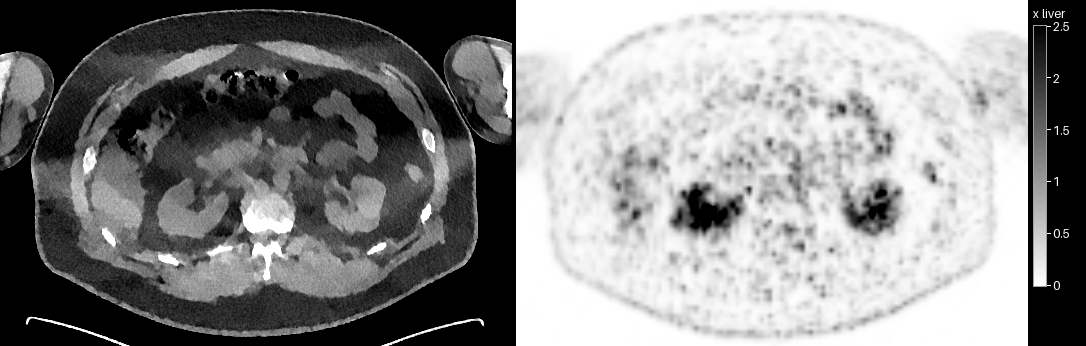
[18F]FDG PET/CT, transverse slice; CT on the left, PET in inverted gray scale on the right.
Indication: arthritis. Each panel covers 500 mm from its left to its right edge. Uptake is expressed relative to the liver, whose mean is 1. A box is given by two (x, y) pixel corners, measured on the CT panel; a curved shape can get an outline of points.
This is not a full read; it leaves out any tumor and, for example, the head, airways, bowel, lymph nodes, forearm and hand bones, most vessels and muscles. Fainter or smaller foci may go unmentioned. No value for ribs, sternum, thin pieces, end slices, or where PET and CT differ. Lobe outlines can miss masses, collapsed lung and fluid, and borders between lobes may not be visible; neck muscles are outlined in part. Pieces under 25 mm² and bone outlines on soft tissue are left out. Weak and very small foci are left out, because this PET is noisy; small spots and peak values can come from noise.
The slice passes through the abdomen.
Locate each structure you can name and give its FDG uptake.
[{"structure": "left kidney", "location": "(325, 175)-(386, 230)", "uptake": "mean uptake 1.8 times the liver's"}, {"structure": "right kidney", "location": "(156, 178)-(228, 237)", "uptake": "mean uptake 2.2 times the liver's"}, {"structure": "liver", "location": "(92, 153)-(142, 229)", "uptake": "here 0.9 times the whole liver's mean"}, {"structure": "pancreas", "location": "(219, 139)-(257, 164)", "uptake": "mean uptake 0.6 times the liver's"}, {"structure": "aorta", "location": "(272, 170)-(289, 189)", "uptake": "mean uptake 1.1 times the liver's"}, {"structure": "inferior vena cava", "location": "(233, 170)-(248, 181)"}, {"structure": "left deep back muscles", "location": "(274, 248)-(367, 293)", "uptake": "mean uptake 0.3 times the liver's"}, {"structure": "right deep back muscles", "location": "(171, 254)-(262, 296)", "uptake": "mean uptake 0.2 times the liver's"}, {"structure": "vertebra", "location": "(244, 218)-(284, 232) and outline (256, 244) (265, 248) (277, 244) (280, 248) (280, 254) (273, 252) (269, 258) (269, 280) (264, 280) (264, 255) (253, 254)"}, {"structure": "right ribs", "location": "(83, 148)-(94, 173) and (103, 230)-(114, 246) and (208, 247)-(229, 255) and (158, 254)-(177, 264)"}, {"structure": "left ribs", "location": "(423, 130)-(434, 152) and (420, 205)-(430, 222) and (368, 243)-(385, 255)"}]
Increased uptake in or close to the left kidney lies at (334, 200)-(373, 225) and (359, 186)-(370, 198); highest among them: peak above 2.5 times the liver's mean, the top of the scale. On PET there is increased uptake at (159, 210)-(165, 222), (167, 186)-(212, 231) and (213, 201)-(222, 213), in or next to the right kidney (brightest of these: peak above 2.5 times the liver's mean, the top of the scale).